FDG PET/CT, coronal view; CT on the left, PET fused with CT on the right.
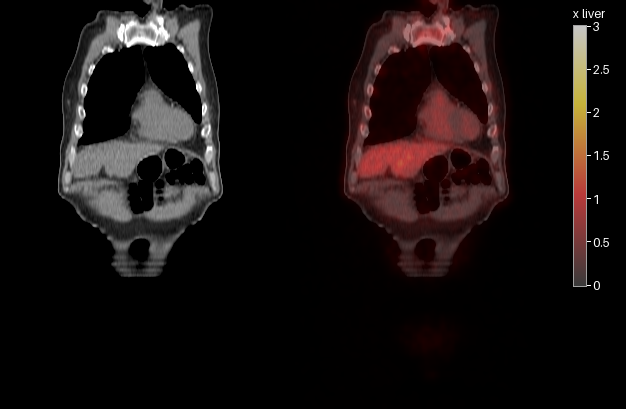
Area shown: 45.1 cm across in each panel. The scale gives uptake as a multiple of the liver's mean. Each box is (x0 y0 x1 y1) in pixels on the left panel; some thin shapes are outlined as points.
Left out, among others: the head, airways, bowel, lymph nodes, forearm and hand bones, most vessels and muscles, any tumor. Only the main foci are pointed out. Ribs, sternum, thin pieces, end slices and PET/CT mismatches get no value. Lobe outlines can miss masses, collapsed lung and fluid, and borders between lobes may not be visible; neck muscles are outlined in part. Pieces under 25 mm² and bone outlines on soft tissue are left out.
The plane lies in the front part of the trunk.
Structures:
Liver: (74 144 163 177); mean uptake on this slice 0.9 times the whole liver's mean
Right middle lobe: (81 94 133 143); mean uptake 0.2 times the liver's
Left upper lobe: (144 44 200 121); mean uptake 0.2 times the liver's
Right upper lobe: (88 47 143 96); mean uptake 0.2 times the liver's
Stomach: (136 147 187 180); mean uptake 0.2 times the liver's
Myocardium: (168 109 193 139)
Left ventricle: (177 119 188 133)
Right ventricle: (133 91 178 143); mean uptake 0.6 times the liver's
Left clavicle: (157 19 162 24)
Sternum: (124 22 158 46)
Right ribs: (103 47 105 52) and (89 66 93 74) and (81 84 86 93) and (78 106 84 115) and (75 125 77 133)
Left ribs: (177 47 183 52) and (188 62 192 71) and (196 84 200 93) and (202 106 206 115) and (202 125 209 136)